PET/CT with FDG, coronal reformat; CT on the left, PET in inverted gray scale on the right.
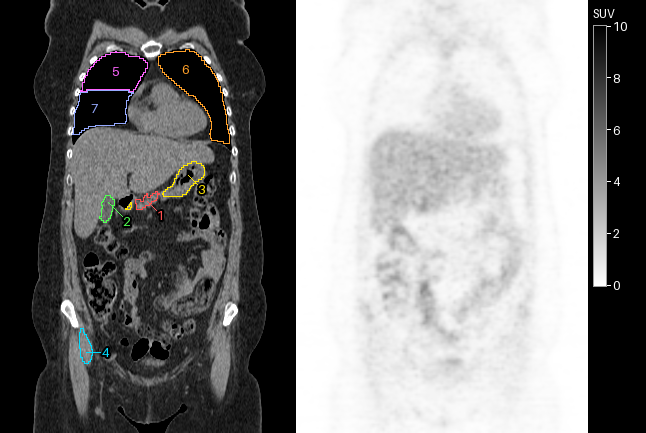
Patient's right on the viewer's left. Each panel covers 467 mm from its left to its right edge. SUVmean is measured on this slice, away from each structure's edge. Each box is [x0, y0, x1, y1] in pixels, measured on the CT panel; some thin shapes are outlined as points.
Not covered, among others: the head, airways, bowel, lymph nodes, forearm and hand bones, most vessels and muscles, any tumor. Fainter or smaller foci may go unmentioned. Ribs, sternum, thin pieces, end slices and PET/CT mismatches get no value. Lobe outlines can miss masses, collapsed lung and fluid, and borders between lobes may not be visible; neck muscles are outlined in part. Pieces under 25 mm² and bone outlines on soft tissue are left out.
The plane lies in the front part of the trunk.
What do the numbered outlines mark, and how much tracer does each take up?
1: pancreas
2: gallbladder, SUVmean about 2.3, similar to the liver
3: stomach, SUVmean about 2.1, similar to the liver
4: right iliopsoas
5: right upper lobe, SUVmean about 0.3, well below the liver
6: left upper lobe, SUVmean about 0.4, well below the liver
7: right middle lobe, SUVmean about 0.4, well below the liver
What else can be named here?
Urinary bladder: [150, 362, 156, 365]
Liver: [71, 127, 213, 237]; SUVmean about 2.4
Left lower lobe: [227, 144, 230, 147]
Right lower lobe: [72, 135, 78, 141]
Myocardium: [171, 99, 207, 136]; SUVmean about 1.6, below the liver
Right atrium: [126, 92, 142, 125]; SUVmean about 0.9, well below the liver
Left ventricle: [179, 105, 204, 130]; SUVmean about 1.8, below the liver
Right ventricle: [141, 82, 185, 138]; SUVmean about 1.6, below the liver
Portal and splenic vein: [127, 169, 130, 171]
Left iliopsoas: [210, 330, 223, 355]
Left ilium: [223, 302, 236, 325]; SUVmean about 1.5
Right ilium: [60, 298, 78, 327]; SUVmean about 1.6
Sternum: [141, 39, 160, 57]
Right ribs: [106, 45, 119, 51] and [90, 56, 95, 63] and [80, 73, 84, 80] and [75, 88, 79, 95] and [70, 107, 74, 113] and [68, 127, 72, 134] and [66, 148, 70, 156] and [66, 174, 70, 183]
Left ribs: [181, 43, 192, 48] and [205, 56, 209, 63] and [217, 73, 222, 81] and [223, 88, 226, 96] and [226, 107, 230, 115] and [229, 126, 234, 134] and [233, 146, 236, 155] and [231, 171, 234, 181]
There is increased uptake outside the named organs at [124, 285, 130, 293] (peak SUV 4.6 in this picture).